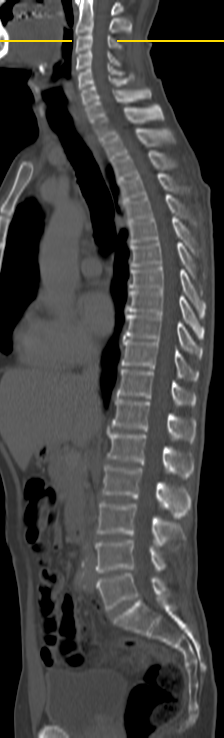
The yellow line on this side view shows where the following axial slice lies.
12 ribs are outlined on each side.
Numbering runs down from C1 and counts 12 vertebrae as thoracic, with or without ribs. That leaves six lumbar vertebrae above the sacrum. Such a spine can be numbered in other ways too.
The slice is at C3.
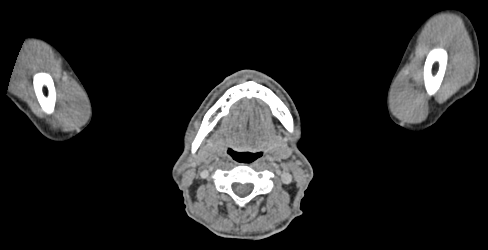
Axial CT, soft-tissue window.
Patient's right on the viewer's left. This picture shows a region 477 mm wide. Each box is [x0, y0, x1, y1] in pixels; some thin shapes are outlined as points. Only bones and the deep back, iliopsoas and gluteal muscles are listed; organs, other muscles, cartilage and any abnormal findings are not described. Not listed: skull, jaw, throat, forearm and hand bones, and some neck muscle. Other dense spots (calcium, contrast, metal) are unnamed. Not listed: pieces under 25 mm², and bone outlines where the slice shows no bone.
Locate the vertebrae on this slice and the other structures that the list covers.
Structures:
- C3 vertebra: [214, 167, 273, 206]
- Left humerus: [424, 47, 446, 94]
- Right humerus: [33, 72, 55, 113]